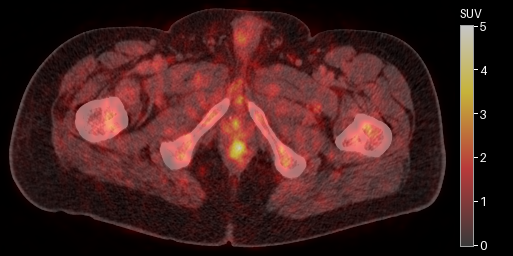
FDG PET/CT, axial slice; fused image.
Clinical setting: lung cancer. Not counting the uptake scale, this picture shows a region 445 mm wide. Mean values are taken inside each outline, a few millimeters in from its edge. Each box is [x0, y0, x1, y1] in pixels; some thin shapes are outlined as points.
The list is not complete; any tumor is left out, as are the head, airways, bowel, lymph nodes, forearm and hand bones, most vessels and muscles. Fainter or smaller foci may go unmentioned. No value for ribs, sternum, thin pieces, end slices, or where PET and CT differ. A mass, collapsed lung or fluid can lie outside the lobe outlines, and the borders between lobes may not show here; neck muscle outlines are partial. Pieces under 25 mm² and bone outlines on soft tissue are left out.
The slice passes through the pelvis.
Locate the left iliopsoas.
At [342, 97, 357, 115].
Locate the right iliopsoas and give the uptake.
At [116, 77, 138, 102]; SUVmean 1.4.
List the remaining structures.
Left inferior pubic (ischiopubic) ramus and ischium: outline 247,102 254,103 263,111 267,125 279,142 303,157 304,168 298,176 288,178 276,168 272,149 253,121; SUVmean 1.7
Left gluteus maximus: [272, 163, 401, 216]; SUVmean 0.7
Left femur: [336, 113, 391, 157]; SUVmean 1.6
Right inferior pubic (ischiopubic) ramus and ischium: outline 224,98 229,100 226,110 198,138 189,162 180,168 168,167 162,158 162,143 174,142 189,134; SUVmean 1.6
Right gluteus maximus: outline 67,140 75,140 101,153 184,174 197,184 201,199 194,205 181,204 95,177 64,158 60,148; SUVmean 0.8
Right femur: [75, 97, 127, 142]; SUVmean 1.5